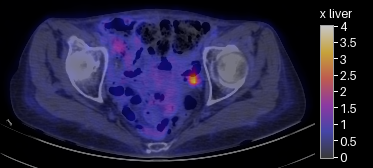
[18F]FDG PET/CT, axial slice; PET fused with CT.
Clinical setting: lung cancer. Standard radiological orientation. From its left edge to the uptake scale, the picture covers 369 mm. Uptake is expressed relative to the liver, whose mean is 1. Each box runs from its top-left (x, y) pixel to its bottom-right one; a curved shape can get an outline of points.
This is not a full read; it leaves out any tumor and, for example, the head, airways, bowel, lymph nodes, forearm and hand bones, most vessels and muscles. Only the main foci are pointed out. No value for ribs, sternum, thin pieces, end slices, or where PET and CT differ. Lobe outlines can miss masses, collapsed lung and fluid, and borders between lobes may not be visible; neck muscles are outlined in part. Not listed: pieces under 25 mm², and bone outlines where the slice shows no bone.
Pelvis.
The left external iliac or femoral artery is at (210, 33) to (217, 38). Right external iliac or femoral artery at (95, 33) to (100, 38). The left external iliac or femoral vein is at (203, 37) to (211, 45). The right external iliac or femoral vein is at (101, 37) to (106, 44). The left gluteus maximus is at outline (274, 88) (273, 105) (252, 121) (191, 139) (184, 138) (186, 131) (215, 113), mean uptake 0.3 times the liver's. The right gluteus maximus is at outline (36, 84) (94, 111) (126, 132) (133, 142) (128, 144) (88, 130) (76, 122) (51, 113) (38, 102) (35, 95), mean uptake 0.3 times the liver's. Left gluteus medius (253, 45) to (278, 95): mean uptake 0.3 times the liver's. The right gluteus medius is at (30, 35) to (55, 90), mean uptake 0.3 times the liver's. Left gluteus minimus: (245, 41) to (266, 88). Right gluteus minimus, outline (49, 36) (55, 40) (57, 55) (72, 88) (67, 87) (56, 76) (48, 60), mean uptake 0.3 times the liver's. The left iliopsoas is at (213, 25) to (251, 45), mean uptake 0.3 times the liver's. Right iliopsoas: (59, 24) to (100, 46). The left ilium and acetabulum are at (203, 45) to (243, 105), mean uptake 0.3 times the liver's. The right ilium and acetabulum are at (66, 36) to (107, 102), mean uptake 0.3 times the liver's. Coccyx or lowest sacrum: (146, 141) to (173, 151). The left femur is at (217, 54) to (248, 84), mean uptake 0.1 times the liver's.
There is also increased uptake at (189, 73) to (197, 84) (peak uptake 3.4 times the liver's mean).